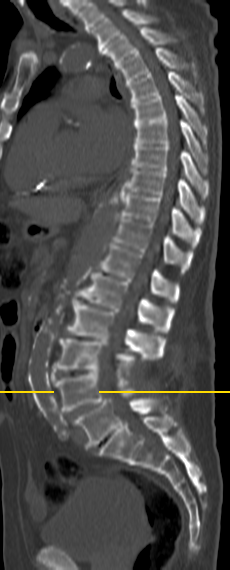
The yellow line on this side view shows where the following axial slice lies.
The line crosses the L4 vertebral body.
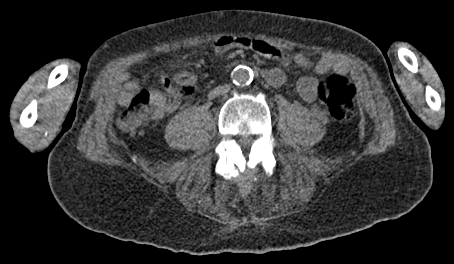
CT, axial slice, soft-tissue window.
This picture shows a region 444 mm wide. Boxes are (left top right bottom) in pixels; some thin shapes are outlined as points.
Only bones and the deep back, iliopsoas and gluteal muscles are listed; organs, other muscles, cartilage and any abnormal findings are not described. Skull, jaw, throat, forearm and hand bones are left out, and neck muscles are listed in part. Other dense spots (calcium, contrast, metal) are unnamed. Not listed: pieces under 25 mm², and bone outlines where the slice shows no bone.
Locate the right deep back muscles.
At (178 165 240 221).
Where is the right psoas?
At (167 105 212 149).
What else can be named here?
Left deep back muscles: (253 164 314 217)
Left psoas: (278 101 320 144)
Part of L5: (266 144 274 174) and (215 151 225 172)
L4 vertebra: (218 94 269 170) and (220 142 245 178) and (216 142 223 150)